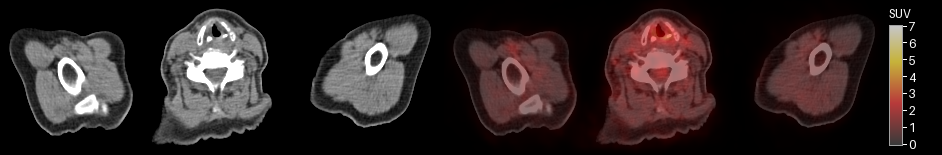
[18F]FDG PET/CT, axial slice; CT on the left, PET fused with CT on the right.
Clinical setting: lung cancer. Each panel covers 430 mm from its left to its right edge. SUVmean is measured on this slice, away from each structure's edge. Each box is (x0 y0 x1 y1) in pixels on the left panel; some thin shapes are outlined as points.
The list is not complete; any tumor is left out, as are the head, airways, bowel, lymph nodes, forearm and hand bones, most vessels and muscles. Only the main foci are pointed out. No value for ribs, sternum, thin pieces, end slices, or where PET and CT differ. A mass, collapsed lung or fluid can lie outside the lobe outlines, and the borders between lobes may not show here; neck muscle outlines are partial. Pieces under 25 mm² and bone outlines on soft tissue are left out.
The slice passes through the lower neck.
Left deep back muscles (part): (226 94 242 108). Right deep back muscles (part): (186 94 205 110). The right clavicle is at (102 104 107 112). Left humerus, (364 44 386 76), SUVmean 0.8. The right humerus is at (58 58 86 96), SUVmean 0.8. Right scapula (74 94 98 114): SUVmean 0.7. Cervical vertebrae (parts of two levels) at (188 51 242 92) and (188 66 199 73).